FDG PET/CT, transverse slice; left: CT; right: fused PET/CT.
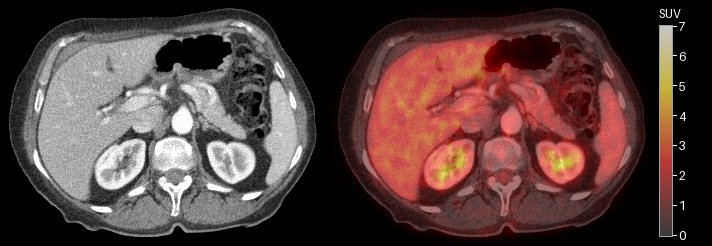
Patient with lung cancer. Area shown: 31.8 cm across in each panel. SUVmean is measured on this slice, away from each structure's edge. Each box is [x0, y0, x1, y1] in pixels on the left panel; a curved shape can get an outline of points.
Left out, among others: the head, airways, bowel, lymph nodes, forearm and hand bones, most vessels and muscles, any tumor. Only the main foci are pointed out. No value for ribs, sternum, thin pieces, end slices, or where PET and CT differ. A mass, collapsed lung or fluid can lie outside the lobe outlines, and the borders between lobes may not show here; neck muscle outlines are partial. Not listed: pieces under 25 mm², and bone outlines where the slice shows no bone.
Abdomen.
[{"structure": "left adrenal gland", "location": "[200, 116, 217, 131]"}, {"structure": "left kidney", "location": "[207, 142, 254, 183]", "uptake": "SUVmean 3.5"}, {"structure": "right kidney", "location": "[97, 139, 145, 189]", "uptake": "SUVmean 3.3"}, {"structure": "liver", "location": "[38, 35, 174, 200]", "uptake": "SUVmean 2.8"}, {"structure": "pancreas", "location": "outline 198,89 217,96 223,114 245,130 245,137 234,137 207,120 201,112", "uptake": "SUVmean 2.0"}, {"structure": "spleen", "location": "[263, 81, 296, 184]", "uptake": "SUVmean 2.2"}, {"structure": "stomach", "location": "[154, 32, 233, 83]", "uptake": "SUVmean 1.0"}, {"structure": "aorta", "location": "[172, 112, 193, 134]", "uptake": "SUVmean 2.3"}, {"structure": "inferior vena cava", "location": "[132, 105, 162, 132]", "uptake": "SUVmean 1.8"}, {"structure": "portal and splenic vein", "location": "[112, 95, 148, 114] and [183, 85, 200, 111]", "uptake": "SUVmean 2.5"}, {"structure": "left deep back muscles", "location": "[183, 190, 245, 221]", "uptake": "SUVmean 0.7"}, {"structure": "right deep back muscles", "location": "[114, 195, 169, 225]", "uptake": "SUVmean 0.8"}, {"structure": "vertebrae (parts of two levels)", "location": "[155, 138, 189, 154] and [164, 182, 188, 215]"}, {"structure": "right ribs", "location": "[35, 92, 42, 111] and [33, 152, 49, 178] and [129, 186, 144, 195] and [92, 207, 111, 212]"}, {"structure": "left ribs", "location": "[275, 62, 283, 77] and [291, 93, 296, 108] and [291, 147, 300, 168] and [206, 183, 228, 191] and [241, 192, 259, 200]"}]
Increased uptake in or close to the left kidney lies at [224, 158, 242, 169]; peak SUV 5.4 in this picture. Increased uptake in or close to the right kidney lies at [110, 168, 119, 178] and [127, 153, 134, 166]; highest among them: peak SUV 5.5 in this picture.